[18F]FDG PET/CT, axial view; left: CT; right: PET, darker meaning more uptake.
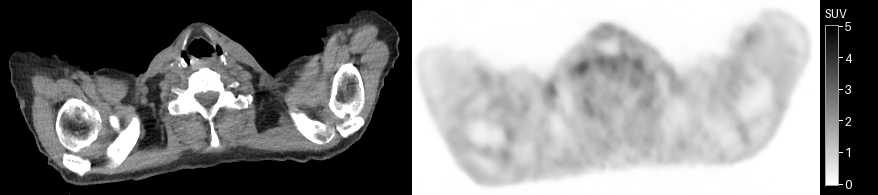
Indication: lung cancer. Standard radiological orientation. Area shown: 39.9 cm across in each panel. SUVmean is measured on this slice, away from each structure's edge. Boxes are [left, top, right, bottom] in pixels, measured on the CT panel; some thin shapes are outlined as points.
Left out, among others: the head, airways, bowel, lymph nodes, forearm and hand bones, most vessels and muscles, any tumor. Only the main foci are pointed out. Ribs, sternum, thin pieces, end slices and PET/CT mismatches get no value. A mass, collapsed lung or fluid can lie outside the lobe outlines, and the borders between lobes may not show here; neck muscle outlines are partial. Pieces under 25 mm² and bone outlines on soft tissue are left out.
Lower neck.
On this slice:
- Left deep back muscles (part): [218, 114, 241, 142]; SUVmean 1.4
- Right deep back muscles (part): [175, 116, 203, 145]; SUVmean 1.4
- Left clavicle: [293, 114, 332, 142]; SUVmean 0.6
- Right clavicle: [101, 122, 137, 164]; SUVmean 1.0
- Left humerus: [329, 63, 363, 118]; SUVmean 0.6
- Right humerus: [56, 98, 100, 152]; SUVmean 0.8
- Left scapula: [335, 116, 362, 135]; SUVmean 0.8
- Right scapula: [64, 151, 89, 173] and [111, 118, 117, 126]; SUVmean 0.7
- Vertebrae (parts of three levels): [191, 68, 215, 78] and [173, 75, 232, 119] and [227, 82, 238, 88] and [230, 96, 247, 108] and [169, 101, 185, 114] and [212, 130, 217, 144]; SUVmean 1.6
- Right rib: [167, 101, 173, 107]
- Left rib: [243, 96, 251, 101]